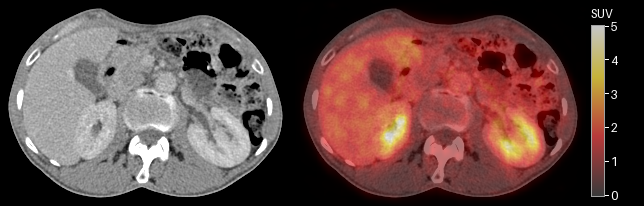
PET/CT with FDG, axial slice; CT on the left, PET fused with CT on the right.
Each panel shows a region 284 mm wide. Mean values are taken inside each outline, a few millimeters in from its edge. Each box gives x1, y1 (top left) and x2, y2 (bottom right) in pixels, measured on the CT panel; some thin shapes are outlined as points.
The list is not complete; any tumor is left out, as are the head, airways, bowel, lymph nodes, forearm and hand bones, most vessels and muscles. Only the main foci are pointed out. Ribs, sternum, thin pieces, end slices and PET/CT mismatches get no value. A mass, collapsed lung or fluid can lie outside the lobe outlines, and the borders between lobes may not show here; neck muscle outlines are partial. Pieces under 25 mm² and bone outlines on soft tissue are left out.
Abdomen.
Structures:
Gallbladder: x1=74 y1=59 x2=97 y2=88; SUVmean 0.8
Left kidney: x1=187 y1=108 x2=250 y2=167; SUVmean 2.8
Right kidney: x1=76 y1=102 x2=115 y2=159; SUVmean 2.9
Liver: x1=24 y1=28 x2=117 y2=164; SUVmean 1.9
Pancreas: x1=118 y1=46 x2=147 y2=70; SUVmean 1.7
Aorta: x1=156 y1=72 x2=177 y2=91; SUVmean 1.7
Inferior vena cava: x1=110 y1=71 x2=143 y2=96; SUVmean 1.5
Left deep back muscles: x1=153 y1=154 x2=215 y2=191; SUVmean 0.7
Right deep back muscles: x1=71 y1=155 x2=137 y2=191; SUVmean 0.6
Left psoas: x1=176 y1=114 x2=186 y2=141
Right psoas: x1=116 y1=122 x2=123 y2=138
Vertebrae (parts of two levels): x1=164 y1=95 x2=173 y2=105 and x1=151 y1=125 x2=169 y2=131 and x1=128 y1=135 x2=138 y2=153 and x1=159 y1=137 x2=167 y2=159 and x1=134 y1=143 x2=161 y2=182
Right ribs: x1=27 y1=49 x2=40 y2=64 and x1=17 y1=89 x2=23 y2=107 and x1=25 y1=137 x2=36 y2=151
Left ribs: x1=253 y1=60 x2=263 y2=73 and x1=267 y1=99 x2=270 y2=113 and x1=256 y1=139 x2=266 y2=153
Increased uptake in or close to the left kidney lies at x1=210 y1=142 x2=216 y2=150 and x1=231 y1=131 x2=238 y2=143; brightest of these: peak SUV 4.5 in this picture. On PET there is increased uptake at x1=89 y1=117 x2=109 y2=143, in or next to the right kidney (peak above SUV 5, the top of the scale).